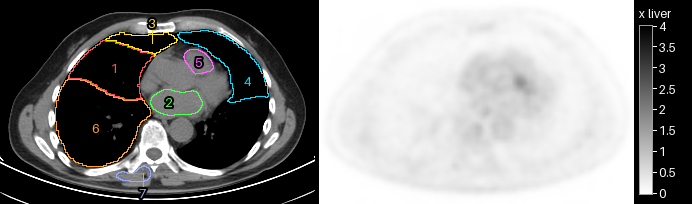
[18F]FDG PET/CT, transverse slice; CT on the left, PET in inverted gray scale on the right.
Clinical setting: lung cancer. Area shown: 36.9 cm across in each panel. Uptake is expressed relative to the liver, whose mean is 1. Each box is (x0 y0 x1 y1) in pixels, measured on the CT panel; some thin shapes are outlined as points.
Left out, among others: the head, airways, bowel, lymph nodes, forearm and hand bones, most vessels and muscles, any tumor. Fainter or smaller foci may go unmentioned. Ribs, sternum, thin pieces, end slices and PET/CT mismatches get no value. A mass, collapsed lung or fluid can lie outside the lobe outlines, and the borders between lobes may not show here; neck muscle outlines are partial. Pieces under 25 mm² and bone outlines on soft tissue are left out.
Chest.
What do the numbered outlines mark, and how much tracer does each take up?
1: right middle lobe, mean uptake 0.2 times the liver's
2: left atrium, mean uptake 0.7 times the liver's
3: right upper lobe
4: left upper lobe, mean uptake 0.2 times the liver's
5: right ventricle, mean uptake 0.7 times the liver's
6: right lower lobe, mean uptake 0.3 times the liver's
7: right deep back muscles, mean uptake 0.3 times the liver's
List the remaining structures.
Left lower lobe: (178 97 268 169); mean uptake 0.3 times the liver's
Myocardium: (194 71 229 109)
Right atrium: (140 57 159 92); mean uptake 0.7 times the liver's
Left ventricle: (192 82 212 102)
Aorta: (159 61 183 85) and (169 117 194 142); mean uptake 0.7 times the liver's
Left deep back muscles: (158 166 192 182); mean uptake 0.3 times the liver's
Left scapula: (264 134 278 147)
Right scapula: (35 136 53 158)
Sternum: (145 22 175 32)
Vertebrae (parts of two levels): outline 150,121 163,128 168,145 167,156 178,168 176,172 163,161 142,161 132,172 128,171 130,162 140,153 143,127 and (151 165 156 170); mean uptake 0.7 times the liver's
Right ribs: (68 51 84 71) and (53 87 58 101) and (49 112 54 126) and (50 133 58 147) and (59 153 69 166) and outline 126,161 128,161 127,164 118,169 96,175 87,174 91,169 109,167 116,163
Left ribs: (220 29 242 45) and (263 71 270 86) and (269 99 274 113) and (263 120 270 134) and (245 143 259 160) and outline 170,148 183,163 200,169 217,170 221,173 208,175 186,170 170,155